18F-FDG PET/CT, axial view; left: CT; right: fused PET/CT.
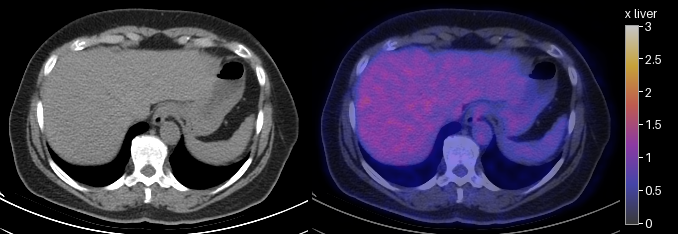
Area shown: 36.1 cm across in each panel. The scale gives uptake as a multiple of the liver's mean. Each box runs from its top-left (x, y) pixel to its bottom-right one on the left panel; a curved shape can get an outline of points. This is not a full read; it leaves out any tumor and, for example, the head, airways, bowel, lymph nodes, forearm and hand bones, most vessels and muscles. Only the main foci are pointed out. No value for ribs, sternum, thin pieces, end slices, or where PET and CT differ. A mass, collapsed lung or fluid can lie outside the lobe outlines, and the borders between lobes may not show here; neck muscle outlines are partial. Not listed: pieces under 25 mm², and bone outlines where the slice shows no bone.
Level of the lung bases and upper abdomen.
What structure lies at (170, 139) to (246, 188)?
Left lower lobe, mean uptake 0.3 times the liver's.
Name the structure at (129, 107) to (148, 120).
Inferior vena cava.
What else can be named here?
Stomach: (179, 61) to (246, 134); mean uptake 0.6 times the liver's
Right lower lobe: outline (141, 122) (147, 125) (146, 128) (133, 136) (122, 172) (109, 184) (91, 185) (76, 180) (51, 155) (50, 149) (71, 166) (107, 165) (119, 155) (129, 130); mean uptake 0.4 times the liver's
Right ribs: (45, 57) to (55, 73) and (38, 103) to (42, 128) and (51, 162) to (85, 190) and (108, 175) to (127, 188)
Aorta: (160, 121) to (179, 144); mean uptake 0.8 times the liver's
Right deep back muscles: (98, 185) to (143, 207); mean uptake 0.3 times the liver's
Spleen: (187, 116) to (253, 164); mean uptake 0.7 times the liver's
Left deep back muscles: (152, 186) to (193, 208); mean uptake 0.3 times the liver's
Vertebrae (parts of two levels): (126, 137) to (169, 186) and (146, 189) to (149, 201); mean uptake 0.6 times the liver's
Left ribs: (256, 67) to (264, 85) and (256, 112) to (262, 132) and (213, 160) to (250, 193) and (166, 169) to (185, 190)
Liver: (43, 47) to (219, 162); mean uptake on this slice 1.0 times the whole liver's mean